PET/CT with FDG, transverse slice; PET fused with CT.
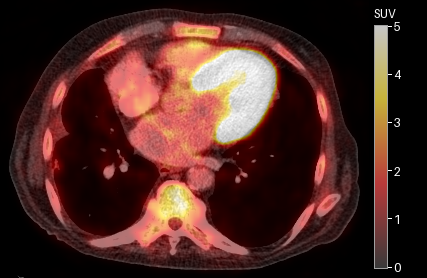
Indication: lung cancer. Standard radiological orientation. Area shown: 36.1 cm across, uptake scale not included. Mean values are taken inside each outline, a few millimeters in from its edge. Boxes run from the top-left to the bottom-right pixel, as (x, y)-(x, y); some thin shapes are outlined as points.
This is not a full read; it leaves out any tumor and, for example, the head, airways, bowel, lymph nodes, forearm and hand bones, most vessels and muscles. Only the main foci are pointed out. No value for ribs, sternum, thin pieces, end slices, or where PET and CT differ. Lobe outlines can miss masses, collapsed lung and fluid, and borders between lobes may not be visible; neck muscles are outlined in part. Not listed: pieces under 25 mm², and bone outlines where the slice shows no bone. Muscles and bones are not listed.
Thoracic level.
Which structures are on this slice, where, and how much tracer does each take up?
On this slice:
Left lower lobe: (209, 117)-(321, 245); SUVmean 0.4
Right lower lobe: (54, 135)-(158, 234); SUVmean 0.4
Right middle lobe: (62, 69)-(124, 143); SUVmean 0.6
Left upper lobe: (254, 73)-(318, 132); SUVmean 0.4
Myocardium: outline (237, 53) (248, 53) (265, 61) (273, 73) (273, 89) (258, 123) (242, 136) (226, 139) (217, 130) (239, 123) (248, 114) (262, 86) (260, 73) (248, 63) (240, 63) (229, 69) (211, 88) (192, 88) (188, 83) (212, 64); above SUV 5, the top of the scale
Left atrium: (134, 109)-(214, 163); SUVmean 1.8
Right atrium: (111, 55)-(161, 116); SUVmean 1.9
Left ventricle: (183, 64)-(261, 129); SUVmean 4.7
Right ventricle: (157, 40)-(241, 83); SUVmean 2.5
Aorta: (188, 167)-(213, 189) and (163, 86)-(182, 109); SUVmean 1.6